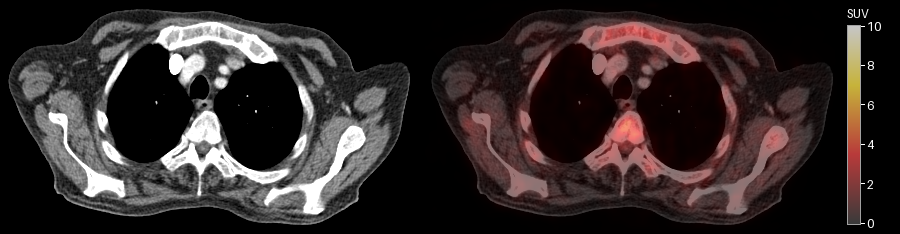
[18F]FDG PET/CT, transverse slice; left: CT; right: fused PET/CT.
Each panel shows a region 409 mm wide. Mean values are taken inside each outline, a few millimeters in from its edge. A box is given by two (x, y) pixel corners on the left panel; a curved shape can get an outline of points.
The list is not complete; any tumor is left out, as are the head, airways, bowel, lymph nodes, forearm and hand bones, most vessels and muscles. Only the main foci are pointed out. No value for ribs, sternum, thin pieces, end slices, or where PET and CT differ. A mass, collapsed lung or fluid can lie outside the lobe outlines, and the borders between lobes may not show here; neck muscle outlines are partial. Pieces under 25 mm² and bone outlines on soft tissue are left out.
Thoracic level.
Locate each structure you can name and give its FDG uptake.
Outlined structures:
- Upper lobe of the left lung: (216, 64)-(301, 167); mean SUV 0.4
- Upper lobe of the right lung: (109, 45)-(191, 160); mean SUV 0.3
- Left paraspinal muscles: (205, 168)-(231, 190); mean SUV 0.5
- Right paraspinal muscles: (160, 167)-(195, 192); mean SUV 0.5
- Left scapula: outline (351, 125) (362, 130) (364, 141) (346, 155) (337, 174) (322, 190) (322, 210) (316, 213) (304, 210) (307, 197) (303, 189) (279, 193) (266, 202) (268, 193) (277, 184) (332, 162) (341, 135); mean SUV 1.2
- Right scapula: outline (51, 112) (66, 115) (67, 144) (72, 152) (95, 171) (122, 180) (122, 195) (108, 188) (92, 195) (84, 192) (86, 173) (67, 150) (64, 130) (50, 119); mean SUV 1.1
- Sternum: (178, 22)-(248, 48)
- Vertebrae (parts of two levels): (188, 111)-(219, 143) and (168, 144)-(198, 169) and (206, 148)-(233, 177) and (197, 161)-(207, 173); mean SUV 3.4
- Right ribs: (156, 30)-(164, 43) and (105, 57)-(125, 92) and (99, 111)-(107, 132) and (160, 136)-(186, 164) and (103, 142)-(124, 163)
- Left ribs: (254, 42)-(276, 63) and (299, 87)-(312, 120) and (292, 134)-(305, 157) and outline (222, 149) (250, 170) (262, 173) (280, 170) (287, 172) (282, 177) (265, 183) (252, 180) (247, 175) (235, 173) (223, 157)